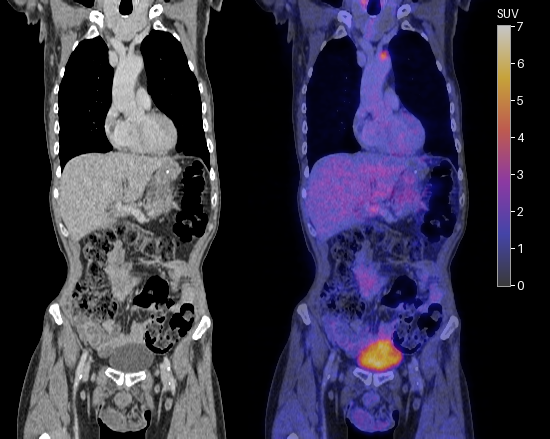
[18F]FDG PET/CT, coronal slice; left: CT; right: fused PET/CT.
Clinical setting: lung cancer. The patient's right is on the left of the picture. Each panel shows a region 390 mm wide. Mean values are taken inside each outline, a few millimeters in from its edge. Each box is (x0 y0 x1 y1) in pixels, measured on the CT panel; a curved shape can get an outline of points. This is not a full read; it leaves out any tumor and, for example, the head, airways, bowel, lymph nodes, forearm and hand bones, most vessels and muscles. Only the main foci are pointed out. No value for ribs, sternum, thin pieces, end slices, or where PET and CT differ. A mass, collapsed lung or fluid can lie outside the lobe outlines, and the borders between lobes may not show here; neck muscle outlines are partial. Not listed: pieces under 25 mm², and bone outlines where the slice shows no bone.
The plane lies in the middle of the trunk.
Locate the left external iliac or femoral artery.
Outline 164,356 167,356 169,360 170,372 172,373 172,378 175,381 173,387 171,387 169,384 169,377 163,359.
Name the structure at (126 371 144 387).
Left pubic bone, SUVmean 1.5.
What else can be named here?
Myocardium: outline 152,111 167,114 177,126 177,143 165,153 146,151 140,140 137,124 144,124 148,143 154,148 166,148 173,143 173,128 166,119 153,117 146,121 145,114; SUVmean 1.6
Stomach: (149 159 180 198); SUVmean 1.7
Right external iliac or femoral artery: (76 351 87 378)
Right iliopsoas: (62 325 78 365); SUVmean 1.0
Right ilium: (49 304 61 324); SUVmean 0.7
Left ribs: (154 21 165 31) and (173 34 178 40) and (188 62 192 70) and (198 84 202 93) and (202 103 205 112) and (203 120 206 130) and (206 139 212 151) and (210 167 213 179) and (211 193 215 203)
Aorta: (112 56 142 119); SUVmean 1.6
Left ilium: (192 315 209 339); SUVmean 0.9
Portal and splenic vein: (115 201 144 218) and (147 212 151 215); SUVmean 2.0
Left iliopsoas: (173 326 195 378); SUVmean 1.1
Right ribs: (87 26 97 38) and (72 41 76 50) and (60 68 64 76) and (54 84 58 93) and (53 103 57 112) and (54 122 58 132) and (54 143 58 153) and (56 165 60 175) and (53 189 57 196) and (60 223 67 234)
Pancreas: (145 197 162 217); SUVmean 1.8
Liver: (58 152 170 241); SUVmean 2.0
Left ventricle: (138 116 173 147); SUVmean 1.7
Right femur: (39 433 49 438)
Left external iliac or femoral vein: (159 362 168 385)
Right lower lobe: (72 146 111 155) and (61 161 64 168)
Right thyroid lobe: (105 0 123 33); SUVmean 1.0
Left lower lobe: (180 141 208 166); SUVmean 0.3
Left clavicle: (149 6 161 18); SUVmean 1.0
Right clavicle: (90 11 102 25); SUVmean 1.3
Left upper lobe: (141 30 203 151); SUVmean 0.4
Right upper lobe: (58 38 112 115); SUVmean 0.3
Right atrium: (102 107 126 147); SUVmean 1.4
Right femoral vein: (82 358 90 376)
Left thyroid lobe: (124 0 143 37); SUVmean 1.0
Pulmonary artery: (135 88 150 108); SUVmean 1.5
Urinary bladder: (109 343 151 372); peak SUV 6.5 in this picture
Right middle lobe: (59 109 111 162); SUVmean 0.3
Right ventricle: (124 122 145 153); SUVmean 1.5
Right pubic bone: (105 368 122 384); SUVmean 1.2
A focus of increased uptake lies in the lower neck, near the midline, next to the right thyroid lobe, at (113 0 118 5); peak SUV 3.4 in this picture.